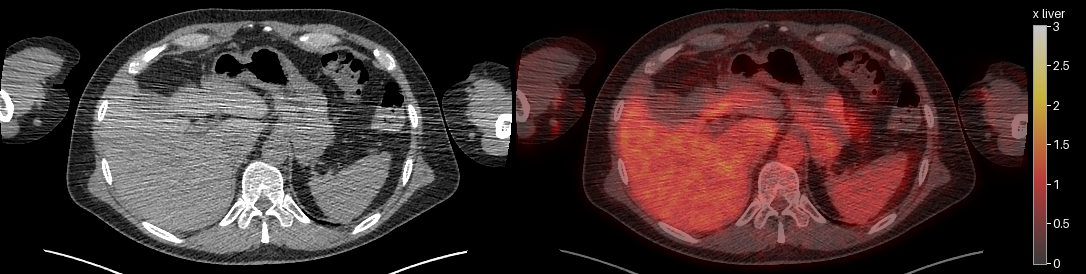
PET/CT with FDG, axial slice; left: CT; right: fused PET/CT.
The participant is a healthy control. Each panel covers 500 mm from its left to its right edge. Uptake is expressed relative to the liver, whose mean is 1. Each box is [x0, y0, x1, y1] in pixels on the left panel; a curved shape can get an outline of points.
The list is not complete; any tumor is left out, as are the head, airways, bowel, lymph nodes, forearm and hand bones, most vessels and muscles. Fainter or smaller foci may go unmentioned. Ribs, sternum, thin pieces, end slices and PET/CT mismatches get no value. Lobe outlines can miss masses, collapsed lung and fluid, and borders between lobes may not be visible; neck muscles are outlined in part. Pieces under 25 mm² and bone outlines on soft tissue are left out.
Abdominal level.
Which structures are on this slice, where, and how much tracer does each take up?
Structures:
- Gallbladder: [140, 99, 146, 106]
- Liver: [103, 64, 271, 230] and [206, 53, 211, 60]; here 1.0 times the whole liver's mean
- Left lower lobe: [318, 220, 329, 224]
- Spleen: [307, 153, 387, 221]; mean uptake 0.8 times the liver's
- Stomach: [215, 45, 334, 166]; mean uptake 0.6 times the liver's
- Aorta: [262, 137, 289, 166]; mean uptake 1.0 times the liver's
- Inferior vena cava: [229, 144, 244, 153]
- Left deep back muscles: [271, 222, 331, 247]; mean uptake 0.3 times the liver's
- Right deep back muscles: [204, 223, 260, 248]; mean uptake 0.3 times the liver's
- Left humerus: [495, 113, 511, 138]; mean uptake 0.3 times the liver's
- Right humerus: [0, 90, 13, 121]; mean uptake 0.3 times the liver's
- Vertebrae (parts of two levels): [238, 162, 293, 227] and [261, 223, 268, 242]; mean uptake 0.7 times the liver's
- Right ribs: [129, 63, 137, 71] and [98, 100, 106, 119] and [101, 159, 111, 184] and [220, 199, 243, 225] and [143, 222, 182, 242]
- Left ribs: [388, 54, 394, 68] and [409, 105, 416, 127] and [403, 160, 411, 184] and [284, 196, 310, 222] and [352, 214, 379, 233]